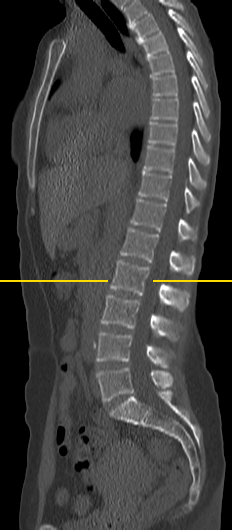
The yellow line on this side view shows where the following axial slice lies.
The line runs through the body of L2.
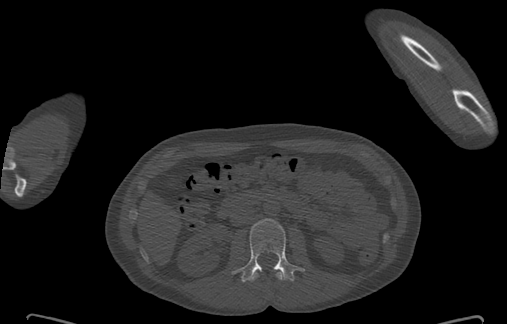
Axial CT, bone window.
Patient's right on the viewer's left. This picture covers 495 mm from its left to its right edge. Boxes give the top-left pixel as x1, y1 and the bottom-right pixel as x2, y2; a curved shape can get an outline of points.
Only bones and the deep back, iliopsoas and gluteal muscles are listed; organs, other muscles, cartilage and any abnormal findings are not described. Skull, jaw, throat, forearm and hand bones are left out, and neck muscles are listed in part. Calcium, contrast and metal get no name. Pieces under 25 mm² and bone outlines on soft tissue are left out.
Part of L1 at x1=275 y1=272 x2=282 y2=279. The L2 vertebra is at outline 264,218 282,226 285,232 283,256 288,263 303,269 294,270 293,280 286,279 280,269 274,268 278,255 273,251 257,255 260,271 255,269 251,279 241,280 242,272 232,272 251,259 249,233 251,227. Left 11th rib at x1=383 y1=235 x2=388 y2=242. Right 10th rib at x1=129 y1=210 x2=137 y2=219. The right 11th rib is at x1=140 y1=247 x2=146 y2=260. Right humerus at outline 10,147 14,151 16,170 26,181 21,196 15,193 16,179 13,173 3,169. Left deep back muscles at x1=277 y1=272 x2=345 y2=305. The right deep back muscles are at x1=191 y1=280 x2=265 y2=308. Left psoas: x1=288 y1=227 x2=307 y2=262. Right psoas at x1=231 y1=230 x2=245 y2=263.